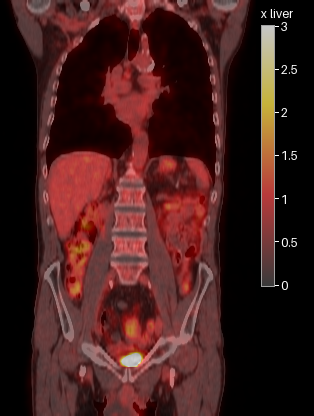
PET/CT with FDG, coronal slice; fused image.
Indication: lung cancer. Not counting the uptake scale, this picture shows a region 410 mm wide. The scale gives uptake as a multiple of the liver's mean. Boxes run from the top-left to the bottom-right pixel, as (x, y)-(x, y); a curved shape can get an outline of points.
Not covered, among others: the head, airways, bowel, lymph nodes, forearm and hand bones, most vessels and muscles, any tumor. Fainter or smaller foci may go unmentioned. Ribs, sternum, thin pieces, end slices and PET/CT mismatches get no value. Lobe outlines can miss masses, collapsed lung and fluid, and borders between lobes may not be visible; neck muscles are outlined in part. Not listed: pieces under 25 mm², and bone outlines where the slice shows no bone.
The plane lies in the middle of the trunk.
| Structure | Location | Uptake |
|---|---|---|
| right adrenal gland | (106, 163)-(111, 180) | - |
| urinary bladder | (117, 357)-(141, 365) | peak above 3 times the liver's mean, the top of the scale |
| liver | (48, 153)-(108, 240) | here 1.0 times the whole liver's mean |
| left lower lobe | (149, 109)-(215, 180) | mean uptake 0.2 times the liver's |
| right lower lobe | (47, 106)-(131, 168) | mean uptake 0.2 times the liver's |
| right middle lobe | (53, 91)-(109, 124) | mean uptake 0.2 times the liver's |
| left upper lobe | (144, 9)-(212, 112) | mean uptake 0.2 times the liver's |
| right upper lobe | (57, 16)-(127, 96) | mean uptake 0.2 times the liver's |
| spleen | (186, 156)-(209, 190) | mean uptake 0.9 times the liver's |
| stomach | (159, 156)-(175, 171) | mean uptake 1.2 times the liver's |
| left atrium | (117, 94)-(145, 121) | mean uptake 0.8 times the liver's |
| aorta | (132, 131)-(148, 168) and (134, 56)-(150, 68) | mean uptake 0.8 times the liver's |
| left femoral artery | (170, 369)-(173, 371) | - |
| right femoral artery | (80, 366)-(84, 374) | - |
| left external iliac vein | (156, 316)-(161, 337) | - |
| left iliac vein | (139, 272)-(148, 284) | - |
| right external iliac vein | (92, 307)-(98, 334) | - |
| right iliac vein | (105, 269)-(114, 287) | - |
| right femoral vein | (87, 366)-(90, 374) | - |
| pulmonary artery | (111, 81)-(130, 93) and (139, 75)-(155, 87) | mean uptake 0.8 times the liver's |
| left gluteus medius | (206, 285)-(217, 340) | mean uptake 0.3 times the liver's |
| right gluteus medius | (35, 285)-(48, 343) | mean uptake 0.3 times the liver's |
| left gluteus minimus | (197, 300)-(207, 346) | mean uptake 0.4 times the liver's |
| right gluteus minimus | (49, 297)-(58, 340) | mean uptake 0.3 times the liver's |
| left iliopsoas | outline (147, 200) (149, 200) (155, 219) (157, 234) (168, 256) (174, 285) (175, 306) (179, 307) (184, 297) (188, 297) (195, 285) (197, 285) (195, 296) (180, 322) (177, 334) (164, 334) (156, 297) (150, 281) (149, 231) (146, 224) (146, 216) (149, 209) and (175, 353)-(194, 371) | mean uptake 0.4 times the liver's |
| right iliopsoas | outline (109, 210) (111, 213) (110, 252) (105, 284) (99, 294) (97, 306) (90, 319) (87, 340) (76, 343) (75, 328) (62, 299) (62, 288) (66, 296) (71, 300) (72, 306) (80, 310) (84, 299) (84, 278) (90, 256) (100, 234) (106, 213) and (60, 353)-(77, 371) | mean uptake 0.4 times the liver's |
| left ilium, acetabulum and pubic bone | outline (200, 263) (204, 263) (210, 269) (212, 277) (202, 294) (193, 325) (192, 337) (190, 340) (178, 340) (174, 352) (171, 352) (170, 356) (162, 359) (161, 362) (153, 362) (152, 365) (148, 365) (144, 371) (141, 371) (134, 378) (134, 381) (129, 381) (128, 369) (131, 369) (132, 366) (137, 366) (138, 363) (142, 363) (160, 338) (175, 338) (177, 341) (180, 337) (186, 313) (196, 296) (200, 284) | mean uptake 0.4 times the liver's |
| right ilium | outline (52, 263) (58, 263) (58, 287) (72, 325) (72, 340) (64, 337) (56, 300) (51, 290) (51, 285) (46, 281) (45, 272) | mean uptake 0.2 times the liver's |
| right pubic bone | outline (82, 344) (101, 347) (113, 363) (116, 363) (121, 369) (126, 369) (126, 381) (121, 381) (121, 378) (117, 377) (110, 368) (106, 368) (105, 365) (99, 365) (98, 362) (90, 359) (82, 349) | mean uptake 0.4 times the liver's |
| left clavicle | (178, 0)-(186, 5) | - |
| right clavicle | (81, 3)-(88, 12) | - |
| left humerus | (212, 0)-(237, 12) | mean uptake 0.2 times the liver's |
| right humerus | (27, 0)-(50, 15) | mean uptake 0.1 times the liver's |
| vertebrae (parts of 7 levels) | (127, 0)-(136, 2) and (124, 0)-(144, 18) and (122, 169)-(140, 184) and (114, 188)-(144, 205) and (112, 213)-(145, 230) and (111, 235)-(146, 255) and (111, 263)-(146, 284) | mean uptake 0.8 times the liver's |
| right ribs | (120, 6)-(121, 12) and (89, 19)-(98, 30) and (73, 38)-(81, 46) and (62, 53)-(66, 62) and (56, 66)-(61, 74) and (53, 81)-(58, 90) and (51, 97)-(55, 105) and (48, 116)-(53, 124) and (43, 138)-(48, 149) and (43, 166)-(46, 177) and (43, 191)-(47, 202) | - |
| left ribs | (148, 0)-(172, 12) and (189, 22)-(196, 30) and (203, 44)-(207, 49) and (208, 56)-(212, 65) and (210, 75)-(214, 83) and (212, 94)-(216, 102) and (213, 113)-(218, 124) and (215, 134)-(219, 146) and (215, 163)-(219, 174) and (211, 191)-(216, 202) and (205, 219)-(210, 221) | - |